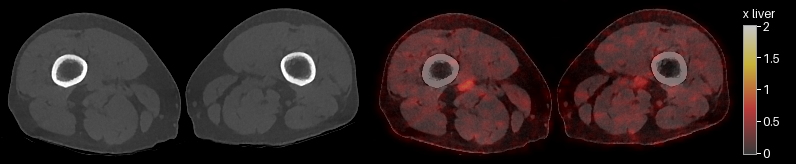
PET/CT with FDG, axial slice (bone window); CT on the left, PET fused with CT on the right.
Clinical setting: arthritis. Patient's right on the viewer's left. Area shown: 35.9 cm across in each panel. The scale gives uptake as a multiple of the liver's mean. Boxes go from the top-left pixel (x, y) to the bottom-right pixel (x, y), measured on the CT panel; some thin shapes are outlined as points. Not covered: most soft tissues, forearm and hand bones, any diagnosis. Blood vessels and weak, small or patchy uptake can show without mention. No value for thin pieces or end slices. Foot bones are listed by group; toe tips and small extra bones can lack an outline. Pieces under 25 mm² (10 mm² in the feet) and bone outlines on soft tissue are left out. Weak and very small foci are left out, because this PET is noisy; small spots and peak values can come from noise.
Thigh level.
Structures:
Left femur: (280, 50) to (316, 86); about 0.1 x liver
Right femur: (51, 53) to (87, 87); about 0.1 x liver